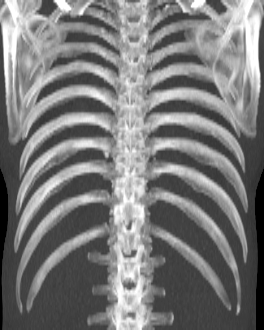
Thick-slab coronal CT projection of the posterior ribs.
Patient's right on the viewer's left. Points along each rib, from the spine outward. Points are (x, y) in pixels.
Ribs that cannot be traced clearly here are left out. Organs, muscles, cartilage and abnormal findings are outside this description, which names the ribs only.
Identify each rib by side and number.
Right rib 2: (103, 3) (62, 5)
Right rib 3: (104, 16) (63, 15)
Right rib 4: (105, 34) (84, 26) (63, 24)
Right rib 5: (105, 53) (84, 46) (63, 50)
Right rib 6: (104, 72) (83, 66) (62, 71)
Right rib 7: (102, 94) (82, 90) (61, 96)
Right rib 8: (101, 119) (81, 118) (60, 123)
Right rib 9: (102, 142) (81, 143) (60, 152)
Right rib 10: (101, 167) (80, 168) (59, 180)
Right rib 11: (100, 195) (79, 200) (58, 212)
Right rib 12: (100, 230) (79, 239) (59, 253)
Left rib 2: (161, 1) (202, 3)
Left rib 3: (163, 14) (204, 12)
Left rib 4: (163, 31) (184, 24)
Left rib 5: (163, 52) (184, 48)
Left rib 6: (162, 74) (183, 68) (204, 73)
Left rib 7: (160, 96) (181, 93) (202, 98)
Left rib 8: (160, 119) (181, 118) (201, 124)
Left rib 9: (160, 143) (181, 144) (201, 152)
Left rib 10: (159, 168) (180, 170) (200, 182)
Left rib 11: (159, 193) (179, 201) (200, 216)
Left rib 12: (158, 231) (179, 245) (201, 264)